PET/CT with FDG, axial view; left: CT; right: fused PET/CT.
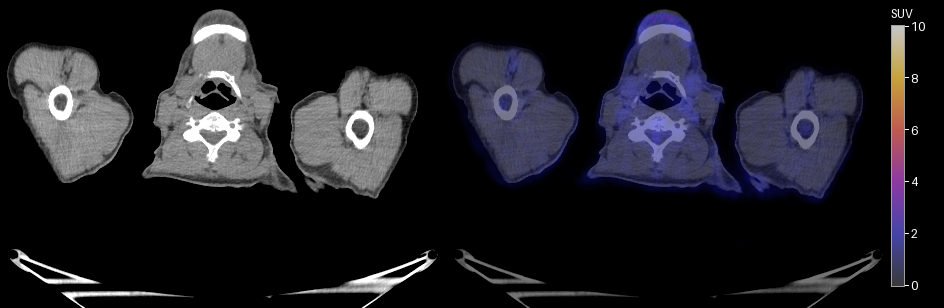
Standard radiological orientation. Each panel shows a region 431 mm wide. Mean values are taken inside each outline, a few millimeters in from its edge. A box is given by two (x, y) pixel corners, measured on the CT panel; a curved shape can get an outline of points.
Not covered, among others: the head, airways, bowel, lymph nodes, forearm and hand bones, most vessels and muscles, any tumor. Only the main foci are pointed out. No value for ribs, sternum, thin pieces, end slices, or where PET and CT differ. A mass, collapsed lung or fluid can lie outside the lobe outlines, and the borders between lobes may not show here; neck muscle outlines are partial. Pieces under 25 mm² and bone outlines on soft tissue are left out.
Level of the middle cervical spine.
[{"structure": "left humerus", "location": "(346, 110)-(373, 148)", "uptake": "SUVmean about 0.8"}, {"structure": "right humerus", "location": "(48, 85)-(72, 119)", "uptake": "SUVmean about 0.8"}, {"structure": "cervical vertebra", "location": "outline (211, 113) (217, 113) (227, 121) (237, 119) (240, 126) (237, 138) (225, 140) (217, 148) (212, 161) (208, 158) (208, 147) (201, 140) (188, 140) (184, 136) (191, 128) (188, 124) (190, 118) (197, 126)", "uptake": "SUVmean about 1.6"}]